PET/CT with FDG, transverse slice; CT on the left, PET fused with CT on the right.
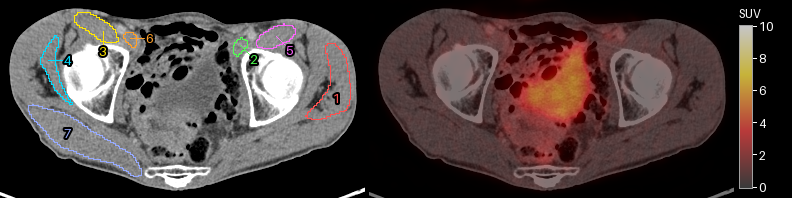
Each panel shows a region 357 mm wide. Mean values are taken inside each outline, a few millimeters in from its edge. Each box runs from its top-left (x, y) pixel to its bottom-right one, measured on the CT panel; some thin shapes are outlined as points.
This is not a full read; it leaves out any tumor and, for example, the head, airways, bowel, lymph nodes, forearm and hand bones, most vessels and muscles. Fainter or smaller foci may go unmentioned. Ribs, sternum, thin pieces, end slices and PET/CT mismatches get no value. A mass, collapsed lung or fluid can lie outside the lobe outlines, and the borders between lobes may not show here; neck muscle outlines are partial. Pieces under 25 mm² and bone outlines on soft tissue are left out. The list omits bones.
Pelvis.
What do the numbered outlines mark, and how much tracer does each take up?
1: left gluteus medius, SUVmean 0.6
2: left external iliac or femoral vein
3: right iliopsoas, SUVmean 0.7
4: right gluteus minimus, SUVmean 0.7
5: left iliopsoas, SUVmean 0.6
6: right external iliac or femoral vein
7: right gluteus maximus, SUVmean 0.6
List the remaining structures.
Left external iliac or femoral artery: (246, 29) to (256, 39)
Right external iliac or femoral artery: (116, 25) to (125, 33)
Left gluteus maximus: outline (340, 112) (346, 112) (346, 121) (327, 138) (235, 170) (220, 170) (226, 159) (270, 135); SUVmean 0.6
Right gluteus medius: (11, 28) to (50, 105); SUVmean 0.6
Left gluteus minimus: (296, 42) to (324, 111); SUVmean 0.6
Further areas of uptake in the abdomen or pelvis: (157, 49) to (217, 119); peak SUV 5.9 in this picture.